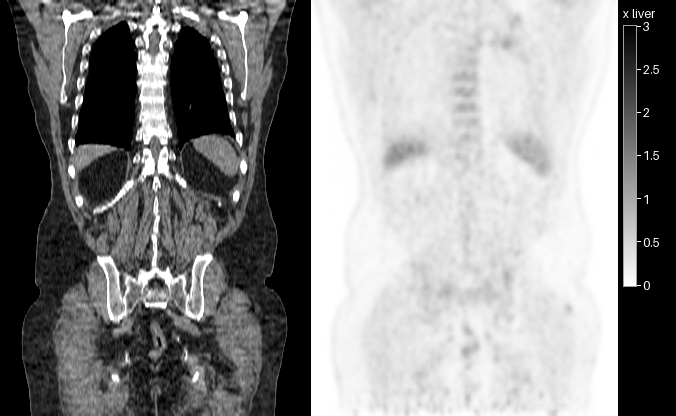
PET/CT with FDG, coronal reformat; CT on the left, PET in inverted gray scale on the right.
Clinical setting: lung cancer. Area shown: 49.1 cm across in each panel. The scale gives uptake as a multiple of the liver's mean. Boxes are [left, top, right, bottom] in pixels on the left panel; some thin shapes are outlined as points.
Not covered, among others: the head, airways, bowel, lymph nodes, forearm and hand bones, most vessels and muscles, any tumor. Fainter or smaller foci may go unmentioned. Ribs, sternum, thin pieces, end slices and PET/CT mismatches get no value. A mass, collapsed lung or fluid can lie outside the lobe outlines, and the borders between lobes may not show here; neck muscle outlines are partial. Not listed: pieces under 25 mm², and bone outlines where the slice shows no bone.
The plane lies in the back part of the trunk.
Liver, [74, 144, 112, 171], mean uptake on this slice 1.2 times the whole liver's mean. The left lower lobe is at [171, 47, 232, 149], mean uptake 0.3 times the liver's. The right lower lobe is at [75, 63, 135, 149], mean uptake 0.3 times the liver's. The left upper lobe is at [176, 28, 198, 49] and [201, 34, 213, 55]. Right upper lobe, [89, 22, 135, 71], mean uptake 0.3 times the liver's. The spleen is at [193, 134, 239, 177], mean uptake 0.8 times the liver's. Left deep back muscles, [160, 181, 203, 265] and [162, 0, 179, 18], mean uptake 0.3 times the liver's. Right deep back muscles [108, 185, 152, 271] and [133, 0, 151, 21]: mean uptake 0.3 times the liver's. Left gluteus maximus [207, 288, 258, 415] and [191, 394, 199, 402]: mean uptake 0.3 times the liver's. Right gluteus maximus, [54, 285, 126, 415], mean uptake 0.4 times the liver's. Left gluteus medius, [204, 263, 228, 309], mean uptake 0.3 times the liver's. The right gluteus medius is at [86, 263, 105, 309], mean uptake 0.3 times the liver's. The left ilium is at [187, 253, 211, 318], mean uptake 0.5 times the liver's. Left ischium: [192, 372, 199, 381]. Left hip bone: [185, 353, 187, 359]. Right ilium [97, 256, 124, 321]: mean uptake 0.6 times the liver's. Right ischium at [113, 375, 118, 381]. The sacrum is at [123, 275, 188, 315], mean uptake 0.6 times the liver's. Left scapula, outline 240,9 245,9 247,13 243,34 247,66 244,99 242,94 245,87 246,72 242,34 240,28 233,21 224,21 223,18 219,18 219,13 225,13 226,16 237,16, mean uptake 0.3 times the liver's. Right scapula outline 63,9 69,9 70,13 90,13 90,18 80,18 79,21 73,21 72,24 70,25 70,27 68,28 68,30 66,31 66,46 64,47 63,50 63,71 65,75 65,80 63,84 63,90 66,97 65,102 61,102 62,84 64,80 64,75 63,74 63,47 65,43 65,28 62,18: mean uptake 0.5 times the liver's. Vertebrae (parts of 18 levels) [155, 0, 159, 2] and [152, 6, 159, 15] and [173, 9, 177, 15] and [146, 16, 165, 24] and [138, 25, 151, 37] and [159, 25, 168, 37] and [144, 38, 148, 52] and [158, 38, 165, 55] and [141, 53, 163, 68] and [141, 69, 163, 83] and [140, 84, 163, 99] and [141, 100, 164, 115] and [141, 116, 168, 130] and [143, 131, 167, 143] and [158, 147, 168, 171] and [142, 150, 153, 174] and [138, 169, 145, 180] and [166, 169, 171, 177] and [152, 175, 159, 190] and [153, 197, 157, 215] and [153, 216, 159, 230] and [152, 235, 156, 252] and [152, 253, 156, 265] and [142, 269, 168, 277]: mean uptake 0.7 times the liver's. The right ribs are at [129, 22, 136, 27] and [90, 28, 99, 37] and [136, 38, 142, 46] and [82, 47, 89, 55] and [138, 50, 143, 65] and [81, 63, 86, 71] and [138, 66, 140, 71] and [77, 78, 83, 90] and [75, 97, 82, 108] and [72, 116, 77, 127] and [137, 131, 141, 140] and [69, 141, 73, 152] and [134, 156, 140, 162] and [69, 166, 73, 177] and [116, 181, 132, 199] and [75, 197, 81, 205] and [94, 206, 105, 215]. Left ribs: [182, 9, 198, 21] and [172, 25, 179, 30] and [212, 38, 220, 43] and [166, 41, 170, 46] and [218, 50, 225, 58] and [163, 50, 168, 62] and [222, 66, 228, 74] and [163, 66, 166, 74] and [224, 78, 231, 90] and [226, 94, 232, 105] and [230, 113, 235, 124] and [237, 131, 242, 146] and [169, 131, 170, 137] and [169, 153, 174, 159] and [241, 160, 246, 174] and [177, 175, 184, 187] and [234, 191, 239, 202].